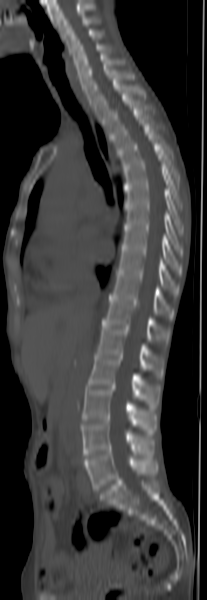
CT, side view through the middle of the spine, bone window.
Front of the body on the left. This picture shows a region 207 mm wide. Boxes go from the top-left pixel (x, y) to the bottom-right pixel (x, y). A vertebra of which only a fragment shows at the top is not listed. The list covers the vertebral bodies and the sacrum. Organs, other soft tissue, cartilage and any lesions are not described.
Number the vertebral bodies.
Vertebral bodies, top to bottom:
- C2: (44, 0) to (64, 24) (only partly shown)
- C3: (60, 24) to (72, 35)
- C4: (68, 38) to (80, 49)
- C5: (74, 50) to (84, 60)
- C6: (77, 64) to (89, 74)
- C7: (81, 75) to (91, 85)
- T1: (88, 89) to (101, 101)
- T2: (95, 104) to (109, 119)
- T3: (107, 119) to (120, 135)
- T4: (115, 135) to (131, 150)
- T5: (122, 150) to (141, 166)
- T6: (125, 169) to (146, 184)
- T7: (126, 185) to (148, 204)
- T8: (127, 205) to (149, 224)
- T9: (124, 230) to (146, 249)
- T10: (119, 250) to (144, 274)
- T11: (113, 275) to (138, 299)
- T12: (106, 303) to (133, 324)
- L1: (98, 329) to (126, 354)
- L2: (90, 360) to (118, 384)
- L3: (83, 390) to (111, 419)
- L4: (82, 425) to (110, 451)
- L5: (85, 455) to (117, 485)
- Sacrum and coccyx: (99, 480) to (185, 589)